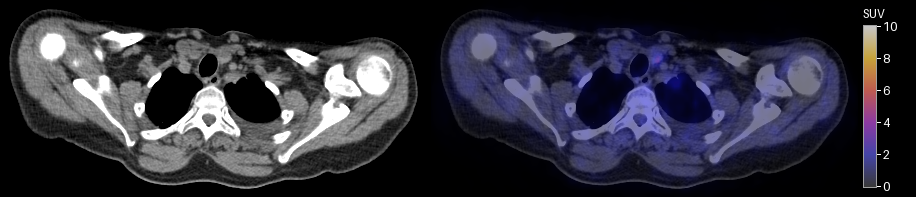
FDG PET/CT, axial slice; left: CT; right: fused PET/CT.
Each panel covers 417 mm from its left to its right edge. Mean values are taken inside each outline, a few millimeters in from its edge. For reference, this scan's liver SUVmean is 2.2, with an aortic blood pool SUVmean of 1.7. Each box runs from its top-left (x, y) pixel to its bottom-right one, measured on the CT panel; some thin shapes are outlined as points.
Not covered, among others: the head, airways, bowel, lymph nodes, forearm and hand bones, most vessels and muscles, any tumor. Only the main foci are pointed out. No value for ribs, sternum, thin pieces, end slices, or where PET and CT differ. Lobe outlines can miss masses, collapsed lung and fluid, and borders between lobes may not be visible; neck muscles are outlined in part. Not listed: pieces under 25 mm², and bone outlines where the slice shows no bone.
Lower neck and top of the chest.
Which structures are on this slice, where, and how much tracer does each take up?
Left upper lobe (225, 75) to (278, 120): SUVmean about 0.8, well below the liver. The right upper lobe is at (147, 69) to (201, 127), SUVmean about 0.4, well below the liver. The left thyroid lobe is at (214, 47) to (231, 63). Right thyroid lobe at (195, 46) to (213, 57). Left deep back muscles (210, 132) to (237, 154): SUVmean about 1.1. Right deep back muscles (173, 129) to (201, 151): SUVmean about 1.3. Left clavicle: (286, 49) to (316, 66). The right clavicle is at (103, 32) to (143, 46). The left humerus is at (356, 55) to (391, 96), SUVmean about 0.4. The right humerus is at (39, 30) to (68, 61), SUVmean about 0.6. The left scapula is at outline (336, 64) (342, 65) (343, 75) (356, 84) (360, 95) (344, 97) (342, 100) (349, 108) (348, 114) (281, 161) (279, 152) (282, 147) (303, 138) (321, 121) (321, 108) (326, 103) (322, 95) (326, 74), SUVmean about 0.8. The right scapula is at outline (102, 65) (109, 81) (109, 89) (104, 89) (103, 93) (106, 96) (109, 92) (118, 95) (117, 101) (103, 103) (126, 130) (132, 141) (130, 145) (122, 131) (73, 84) (76, 78) (94, 83) and (70, 41) to (102, 68), SUVmean about 0.9. Vertebrae (parts of two levels), (195, 86) to (224, 107) and (181, 109) to (234, 137), SUVmean about 1.8. Right ribs: (148, 74) to (160, 87) and (134, 103) to (144, 116) and outline (193, 107) (191, 116) (175, 130) (168, 131) (155, 139) (148, 139) (142, 134) (145, 131) (169, 128) (171, 124) (177, 123). Left ribs: (265, 81) to (278, 94) and (221, 107) to (239, 131) and (282, 111) to (292, 123) and (275, 132) to (289, 142).